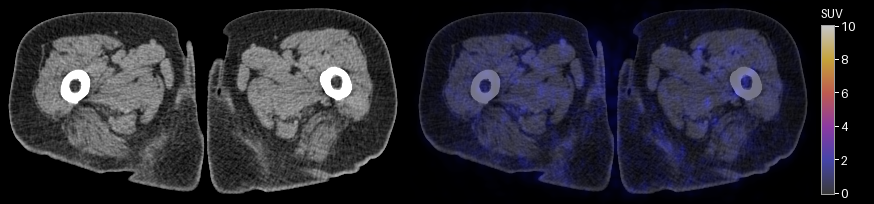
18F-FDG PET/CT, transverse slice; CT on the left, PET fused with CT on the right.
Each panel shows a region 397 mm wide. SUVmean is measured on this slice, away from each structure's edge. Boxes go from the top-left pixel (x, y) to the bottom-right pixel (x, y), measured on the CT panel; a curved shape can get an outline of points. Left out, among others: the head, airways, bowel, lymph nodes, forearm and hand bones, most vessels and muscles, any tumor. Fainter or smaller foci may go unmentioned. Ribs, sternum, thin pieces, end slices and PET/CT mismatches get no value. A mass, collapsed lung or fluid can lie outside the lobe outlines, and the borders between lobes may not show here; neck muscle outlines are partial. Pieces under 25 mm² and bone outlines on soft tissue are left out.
Upper thighs.
| Structure | Location | Uptake |
|---|---|---|
| left gluteus maximus | (308, 120) to (334, 153) | mean SUV 0.8 |
| right gluteus maximus | (69, 118) to (122, 153) | mean SUV 0.6 |
| left femur | (320, 66) to (351, 100) | mean SUV 0.9 |
| right femur | (61, 69) to (89, 103) | mean SUV 0.8 |